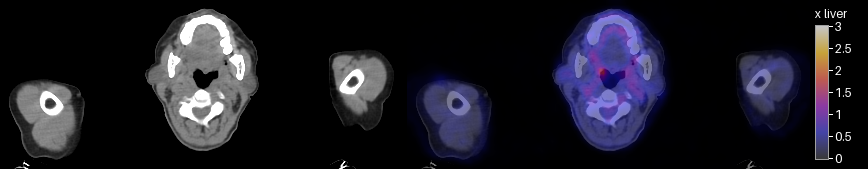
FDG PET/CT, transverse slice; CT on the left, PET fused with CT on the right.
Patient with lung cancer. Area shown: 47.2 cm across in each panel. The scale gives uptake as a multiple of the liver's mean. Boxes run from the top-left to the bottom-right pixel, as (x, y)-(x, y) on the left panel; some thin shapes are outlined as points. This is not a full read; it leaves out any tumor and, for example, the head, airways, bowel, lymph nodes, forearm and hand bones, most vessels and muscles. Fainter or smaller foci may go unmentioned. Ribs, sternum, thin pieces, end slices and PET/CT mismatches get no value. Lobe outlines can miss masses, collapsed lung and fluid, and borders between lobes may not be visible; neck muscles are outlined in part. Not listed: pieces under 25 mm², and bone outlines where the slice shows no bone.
Level of the upper cervical spine.
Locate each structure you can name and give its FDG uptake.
| Structure | Location | Uptake |
|---|---|---|
| left humerus | (340, 69)-(363, 93) | mean uptake 0.3 times the liver's |
| right humerus | (40, 91)-(62, 114) | mean uptake 0.3 times the liver's |
| cervical vertebrae (parts of two levels) | (195, 90)-(208, 100) and (219, 93)-(223, 98) and (179, 98)-(222, 125) | - |